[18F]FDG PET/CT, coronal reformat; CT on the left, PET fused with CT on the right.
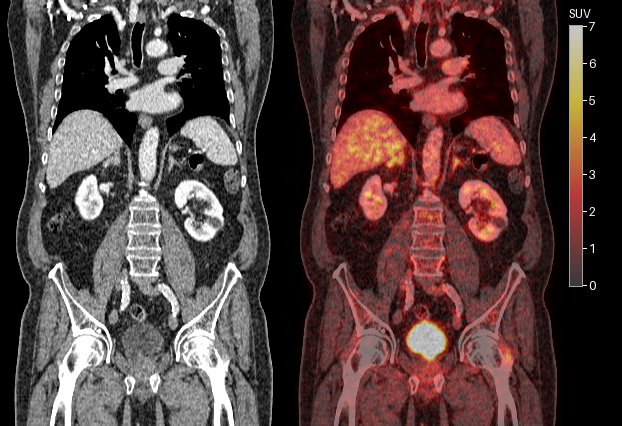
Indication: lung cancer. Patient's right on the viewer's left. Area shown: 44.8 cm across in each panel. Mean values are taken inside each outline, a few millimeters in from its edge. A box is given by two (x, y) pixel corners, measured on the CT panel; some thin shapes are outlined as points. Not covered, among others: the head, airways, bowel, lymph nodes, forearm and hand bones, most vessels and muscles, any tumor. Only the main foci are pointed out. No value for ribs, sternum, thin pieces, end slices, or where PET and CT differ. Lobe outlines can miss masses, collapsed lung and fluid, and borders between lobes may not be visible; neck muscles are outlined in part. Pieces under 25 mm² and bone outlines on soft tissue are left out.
The plane lies in the middle of the trunk.
| Structure | Location | Uptake |
|---|---|---|
| left adrenal gland | (169, 156)-(178, 170) | - |
| right adrenal gland | (105, 148)-(119, 166) | - |
| urinary bladder | (122, 325)-(162, 352) | peak over SUV 7, where the scale ends |
| left kidney | (174, 180)-(223, 241) | SUVmean about 2.7 |
| right kidney | (75, 175)-(102, 219) | SUVmean about 2.7 |
| liver | (46, 111)-(122, 187) | SUVmean about 3.1 |
| left lower lobe | (166, 90)-(228, 134) | SUVmean about 0.6 |
| right lower lobe | (53, 86)-(135, 144) | SUVmean about 0.6 |
| right middle lobe | (70, 83)-(107, 93) and (62, 86)-(67, 87) | - |
| left upper lobe | (168, 15)-(223, 95) | SUVmean about 0.5 |
| right upper lobe | (62, 15)-(119, 85) | SUVmean about 0.5 |
| spleen | (181, 116)-(236, 164) | SUVmean about 2.4 |
| stomach | (169, 145)-(177, 151) | - |
| left atrium | (132, 84)-(173, 112) | SUVmean about 2.4 |
| aorta | (138, 128)-(158, 181) and (146, 41)-(165, 55) | SUVmean about 2.3 |
| left iliac artery | outline (157, 283) (168, 285) (168, 288) (176, 298) (178, 311) (174, 316) (172, 314) (171, 300) (164, 296) (160, 290) (157, 290) | SUVmean about 1.7 |
| right iliac artery | (120, 280)-(128, 311) | SUVmean about 1.6 |
| left iliac vein | (138, 281)-(156, 294) | SUVmean about 1.9 |
| left external iliac vein | (169, 315)-(177, 329) | - |
| right iliac vein | (116, 268)-(126, 288) and (108, 310)-(116, 324) | SUVmean about 1.5 |
| pulmonary artery | (158, 60)-(177, 76) and (111, 71)-(137, 89) | SUVmean about 2.4 |
| left gluteus medius | (230, 280)-(247, 344) | SUVmean about 0.8 |
| right gluteus medius | (38, 281)-(56, 354) | SUVmean about 0.8 |
| left gluteus minimus | (218, 298)-(231, 348) | SUVmean about 0.8 |
| right gluteus minimus | (56, 291)-(67, 344) | SUVmean about 0.8 |
| left iliopsoas | outline (163, 210) (167, 212) (176, 225) (189, 251) (192, 268) (192, 296) (194, 297) (201, 287) (211, 285) (218, 276) (221, 276) (223, 280) (217, 296) (213, 297) (203, 309) (189, 320) (183, 320) (179, 298) (164, 269) | SUVmean about 0.9 |
| right iliopsoas | outline (120, 216) (123, 218) (124, 231) (121, 265) (116, 272) (112, 290) (105, 302) (102, 318) (96, 320) (70, 294) (67, 283) (69, 281) (73, 287) (82, 291) (94, 292) (96, 255) (108, 229) | SUVmean about 1.0 |
| left ilium and acetabulum | outline (228, 263) (233, 263) (236, 266) (240, 277) (232, 285) (220, 306) (213, 328) (213, 339) (209, 341) (206, 339) (194, 339) (186, 346) (180, 346) (177, 361) (175, 359) (174, 344) (177, 332) (221, 292) | SUVmean about 1.1 |
| left pubic bone | (149, 373)-(160, 391) | SUVmean about 1.8 |
| right ilium and acetabulum | outline (56, 263) (61, 265) (62, 279) (69, 294) (86, 312) (106, 328) (111, 342) (109, 361) (107, 363) (105, 361) (106, 353) (98, 346) (97, 342) (90, 339) (76, 339) (72, 335) (72, 321) (70, 320) (67, 306) (56, 283) (48, 277) (51, 268) | SUVmean about 1.0 |
| right pubic bone | (124, 375)-(133, 393) | SUVmean about 1.5 |
| right clavicle | (90, 0)-(96, 1) | - |
| left femur | (182, 336)-(233, 425) | SUVmean about 0.8 |
| right femur | (50, 336)-(102, 425) | SUVmean about 0.8 |
| vertebrae (parts of four levels) | (134, 191)-(154, 200) and (128, 206)-(160, 226) and (127, 231)-(160, 249) and (127, 255)-(159, 275) | SUVmean about 1.9 |
| right ribs | (87, 15)-(99, 22) and (70, 26)-(79, 35) and (61, 41)-(67, 50) and (58, 58)-(64, 67) and (56, 75)-(62, 83) and (54, 90)-(60, 100) and (51, 107)-(55, 117) and (47, 128)-(51, 138) and (42, 152)-(46, 162) and (40, 184)-(43, 190) | - |
| left ribs | (181, 11)-(193, 18) and (204, 19)-(212, 23) and (216, 28)-(224, 37) and (220, 41)-(227, 50) and (222, 56)-(227, 65) and (224, 71)-(229, 82) and (227, 90)-(233, 102) and (230, 114)-(234, 127) and (236, 141)-(241, 153) and (242, 176)-(245, 185) | - |
Increased uptake in or close to the right kidney lies at (81, 193)-(85, 194); peak SUV 4.8 in this picture.
A focus of increased uptake lies over the right adrenal gland, at (108, 156)-(110, 160); peak SUV 4.6 in this picture.